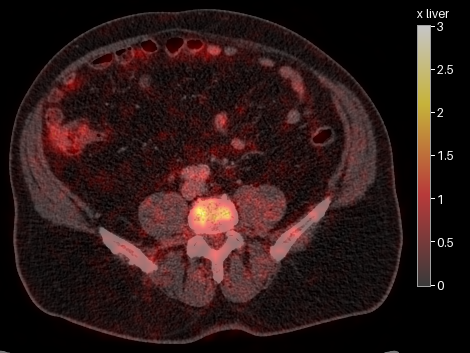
18F-FDG PET/CT, axial slice; fused image.
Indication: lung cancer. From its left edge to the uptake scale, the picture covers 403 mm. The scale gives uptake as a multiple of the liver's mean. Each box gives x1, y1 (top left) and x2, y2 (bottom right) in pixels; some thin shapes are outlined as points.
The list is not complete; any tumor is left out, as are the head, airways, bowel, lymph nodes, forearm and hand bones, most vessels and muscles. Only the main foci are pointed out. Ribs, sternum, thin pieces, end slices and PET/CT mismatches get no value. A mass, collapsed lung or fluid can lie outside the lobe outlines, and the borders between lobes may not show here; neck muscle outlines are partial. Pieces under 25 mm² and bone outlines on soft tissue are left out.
Lower abdomen, at the iliac crests.
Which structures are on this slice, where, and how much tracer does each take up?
Anatomy and uptake:
Left common iliac artery: x1=198 y1=166 x2=210 y2=178
Right common iliac artery: x1=181 y1=167 x2=199 y2=180
Right common iliac vein: x1=183 y1=184 x2=193 y2=195
Left deep back muscles: x1=227 y1=250 x2=271 y2=300; mean uptake 0.3 times the liver's
Right deep back muscles: x1=158 y1=255 x2=211 y2=303; mean uptake 0.3 times the liver's
Left gluteus medius: x1=292 y1=235 x2=316 y2=254
Right gluteus medius: x1=114 y1=256 x2=130 y2=265
Left psoas: x1=235 y1=186 x2=283 y2=226; mean uptake 0.5 times the liver's
Right psoas: x1=140 y1=193 x2=185 y2=238; mean uptake 0.4 times the liver's
Left ilium: outline 328,196 330,203 323,214 294,239 279,261 275,260 271,247 277,239; mean uptake 0.6 times the liver's
Right ilium: outline 100,227 130,242 153,262 156,269 143,271 122,252 112,251 104,243; mean uptake 0.6 times the liver's
Vertebrae (parts of two levels): x1=188 y1=195 x2=237 y2=232 and x1=227 y1=232 x2=243 y2=243 and outline 229,236 233,236 239,246 231,249 222,259 222,277 218,282 212,271 212,259 194,254 194,249 198,241 203,241 215,252 222,250 and x1=187 y1=236 x2=200 y2=255; mean uptake 1.3 times the liver's